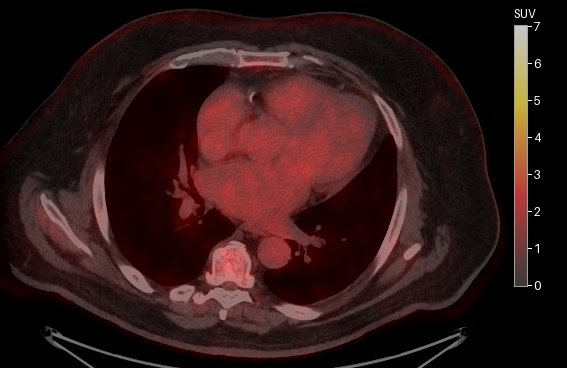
18F-FDG PET/CT, axial slice; fused image.
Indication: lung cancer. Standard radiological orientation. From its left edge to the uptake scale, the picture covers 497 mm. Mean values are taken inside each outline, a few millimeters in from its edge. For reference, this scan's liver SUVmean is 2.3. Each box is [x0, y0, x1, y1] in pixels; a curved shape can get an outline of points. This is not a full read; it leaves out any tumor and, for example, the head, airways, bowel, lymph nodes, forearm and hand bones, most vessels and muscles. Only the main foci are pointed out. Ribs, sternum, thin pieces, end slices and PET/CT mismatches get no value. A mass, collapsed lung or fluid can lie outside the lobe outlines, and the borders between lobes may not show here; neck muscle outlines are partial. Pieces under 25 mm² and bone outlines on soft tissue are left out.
The slice passes through the chest.
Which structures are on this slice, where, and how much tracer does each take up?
Lower lobe of the left lung, [264, 218, 390, 304], mean SUV 0.6, well below the liver. Lower lobe of the right lung [109, 201, 234, 285]: mean SUV 0.6, well below the liver. The middle lobe of the right lung is at [106, 66, 228, 207], mean SUV 0.5, well below the liver. The upper lobe of the left lung is at [300, 135, 396, 220], mean SUV 0.5, well below the liver. The upper lobe of the right lung is at [106, 189, 123, 213]. Heart muscle, outline 334,94 352,96 365,102 374,113 375,129 362,161 347,181 333,190 314,191 309,186 334,174 350,158 361,139 364,117 350,105 333,104 318,112 294,135 286,134 281,125 308,103, mean SUV 1.2, below the liver. Left atrium [212, 160, 306, 221]: mean SUV 1.9, below the liver. The right atrium is at [197, 88, 245, 158], mean SUV 1.8, below the liver. Left ventricle, [272, 105, 364, 185], mean SUV 1.7, below the liver. The right ventricle is at [246, 75, 335, 123], mean SUV 1.4, below the liver. The aorta is at [238, 123, 273, 154] and [258, 237, 290, 268], mean SUV 1.8, below the liver. The left paraspinal muscles are at [231, 305, 276, 324], mean SUV 0.7. Right paraspinal muscles [176, 301, 218, 320]: mean SUV 0.8. Left scapula: [404, 244, 419, 259]. Right scapula outline 42,195 54,204 73,234 91,254 77,246 63,228 49,217 41,201: mean SUV 0.7. Sternum: [237, 51, 287, 65]. The vertebrae (parts of two levels) are at [211, 241, 250, 286] and [194, 291, 250, 307] and [220, 310, 225, 319], mean SUV 1.9. The right ribs are at [169, 61, 175, 68] and [94, 172, 107, 240] and [121, 267, 152, 292] and [170, 286, 194, 300]. The left ribs are at outline 376,96 392,113 400,133 400,148 394,141 and outline 403,192 405,203 400,229 392,248 374,273 378,252 and [276, 304, 316, 318].